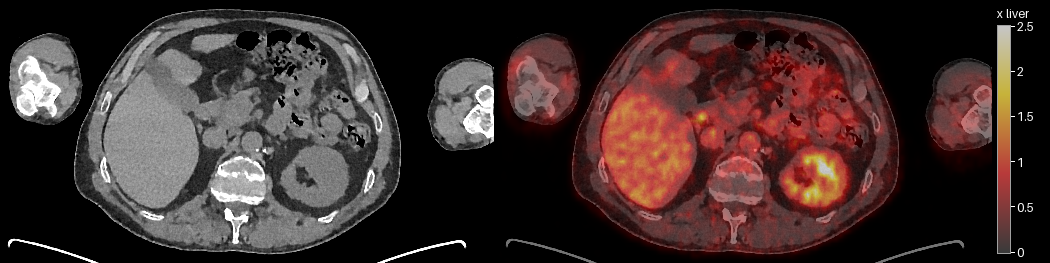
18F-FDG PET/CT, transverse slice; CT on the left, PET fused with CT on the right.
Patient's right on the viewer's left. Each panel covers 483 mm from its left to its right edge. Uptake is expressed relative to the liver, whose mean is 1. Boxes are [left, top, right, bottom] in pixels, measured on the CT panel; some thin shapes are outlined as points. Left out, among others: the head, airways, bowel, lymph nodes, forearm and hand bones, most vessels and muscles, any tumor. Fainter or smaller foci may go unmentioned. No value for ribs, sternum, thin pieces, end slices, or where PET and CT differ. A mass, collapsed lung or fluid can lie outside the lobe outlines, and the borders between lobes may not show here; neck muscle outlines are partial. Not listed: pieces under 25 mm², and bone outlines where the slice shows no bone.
Abdomen.
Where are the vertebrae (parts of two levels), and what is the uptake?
At [217, 157, 265, 182] and [214, 194, 260, 203] and [224, 210, 248, 243]; mean uptake 0.7 times the liver's.
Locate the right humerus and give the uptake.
At [19, 55, 59, 113]; mean uptake 0.2 times the liver's.
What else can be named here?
Right deep back muscles: [156, 216, 229, 242]; mean uptake 0.3 times the liver's
Gallbladder: [145, 58, 197, 111]; mean uptake 0.4 times the liver's
Left deep back muscles: [242, 218, 315, 246]; mean uptake 0.3 times the liver's
Aorta: [241, 131, 262, 153]; mean uptake 0.9 times the liver's
Right ribs: [102, 93, 108, 111] and [100, 156, 108, 182] and [142, 210, 162, 219]
Left psoas: [268, 196, 272, 203]
Liver: [103, 71, 197, 206] and [158, 49, 200, 84] and [192, 34, 233, 50]; mean uptake on this slice 1.0 times the whole liver's mean
Stomach: [244, 69, 253, 82]
Left ribs: [374, 113, 381, 131] and [365, 170, 373, 191] and [319, 212, 336, 222]
Left kidney: [281, 146, 348, 206]; mean uptake 1.5 times the liver's
Pancreas: [215, 89, 251, 128]; mean uptake 0.6 times the liver's
Inferior vena cava: [203, 128, 225, 148]; mean uptake 0.9 times the liver's
On PET there is increased uptake at [319, 158, 335, 178], in or next to the left kidney (peak above 2.5 times the liver's mean, the top of the scale).